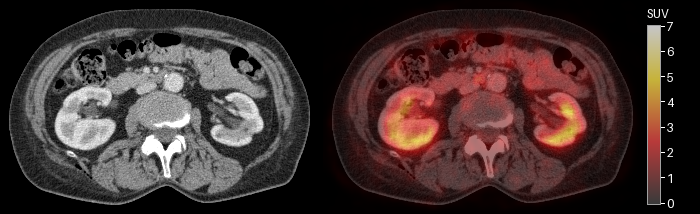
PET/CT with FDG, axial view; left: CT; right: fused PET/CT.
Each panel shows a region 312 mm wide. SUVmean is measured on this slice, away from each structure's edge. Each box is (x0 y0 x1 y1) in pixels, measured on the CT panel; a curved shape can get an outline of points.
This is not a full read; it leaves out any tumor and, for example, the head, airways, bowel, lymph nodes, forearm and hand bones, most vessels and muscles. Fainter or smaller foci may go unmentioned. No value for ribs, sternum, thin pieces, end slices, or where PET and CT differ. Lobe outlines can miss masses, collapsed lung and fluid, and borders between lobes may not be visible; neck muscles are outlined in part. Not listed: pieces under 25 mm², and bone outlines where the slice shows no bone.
Abdominal level.
Anatomy and uptake:
- Left kidney: (210 92 263 145)
- Right kidney: (55 86 115 149)
- Aorta: (164 72 183 91); mean SUV 1.7
- IVC: (136 83 155 94)
- Left paraspinal muscles: (173 147 237 188); mean SUV 0.7
- Right paraspinal muscles: (95 152 157 188); mean SUV 0.6
- Left psoas muscle: (193 110 198 129)
- Right psoas muscle: (125 104 137 134)
- Vertebrae (parts of two levels): (169 116 188 126) and (141 136 152 152) and (178 136 184 143) and (149 140 180 176)
Increased uptake in or close to the left kidney lies at (226 127 250 141) and (240 107 249 115); highest among them: SUV up to 5.2 here. Increased uptake in or close to the right kidney lies at (77 140 84 145) and (87 136 105 143); brightest of these: SUV up to 4.9 here.